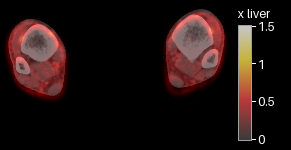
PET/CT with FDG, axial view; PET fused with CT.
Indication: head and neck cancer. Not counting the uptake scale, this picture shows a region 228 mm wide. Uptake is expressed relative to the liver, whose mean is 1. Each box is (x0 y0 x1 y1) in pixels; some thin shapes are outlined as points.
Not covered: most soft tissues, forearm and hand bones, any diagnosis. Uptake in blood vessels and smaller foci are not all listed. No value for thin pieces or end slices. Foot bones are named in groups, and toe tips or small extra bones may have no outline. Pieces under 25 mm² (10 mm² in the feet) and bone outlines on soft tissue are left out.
Lower legs.
The left fibula is at (201 49 217 68), about 0.1 x liver. Right fibula: (15 57 29 74). The left tibia is at (171 14 212 61), about 0.1 x liver. Right tibia, (21 24 57 62), about 0.1 x liver.